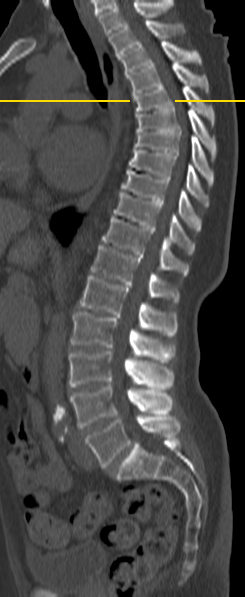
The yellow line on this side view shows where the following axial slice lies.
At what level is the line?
The line crosses the T5 vertebral body.
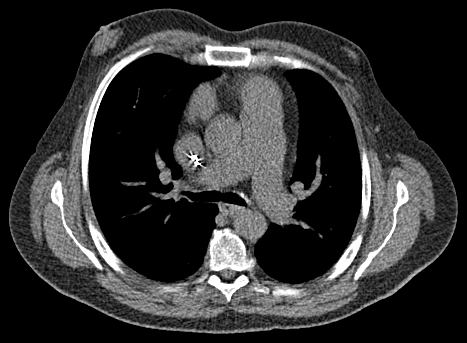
CT, axial slice, soft-tissue window.
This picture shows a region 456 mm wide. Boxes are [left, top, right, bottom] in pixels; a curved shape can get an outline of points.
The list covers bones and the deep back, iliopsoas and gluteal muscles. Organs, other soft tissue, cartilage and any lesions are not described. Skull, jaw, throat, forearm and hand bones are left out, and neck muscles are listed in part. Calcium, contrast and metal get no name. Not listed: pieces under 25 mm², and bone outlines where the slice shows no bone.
| Structure | Location |
|---|---|
| T5 vertebra | [210, 230, 247, 269] and [208, 280, 247, 299] |
| part of T6 | [236, 276, 246, 280] and [210, 276, 218, 280] |
| left 3rd rib | [294, 61, 306, 68] |
| left 4th rib | [362, 158, 369, 217] |
| left 5th rib | outline 356,240 360,240 360,243 352,260 343,271 330,279 328,276 334,271 336,264 |
| left 6th rib | [278, 290, 291, 292] |
| right 4th rib | outline 139,52 110,79 99,101 90,133 85,189 82,147 94,96 116,64 |
| right 5th rib | outline 91,227 109,247 110,252 116,258 116,265 123,272 114,269 105,260 94,242 |
| sternum | [204, 46, 251, 66] |
| left scapula | outline 400,182 406,188 407,200 397,209 393,231 355,279 357,270 369,254 383,243 392,228 393,210 397,202 396,188 |
| right scapula | outline 57,182 60,183 62,191 65,223 75,239 93,254 100,268 80,248 64,226 61,210 51,197 52,189 |
| left deep back muscles | [234, 287, 273, 308] |
| right deep back muscles | [181, 287, 223, 308] |